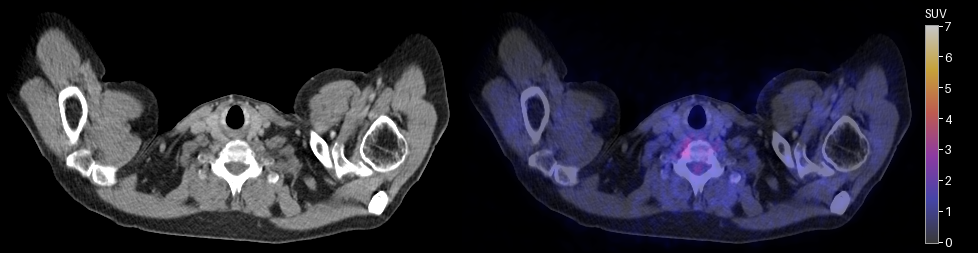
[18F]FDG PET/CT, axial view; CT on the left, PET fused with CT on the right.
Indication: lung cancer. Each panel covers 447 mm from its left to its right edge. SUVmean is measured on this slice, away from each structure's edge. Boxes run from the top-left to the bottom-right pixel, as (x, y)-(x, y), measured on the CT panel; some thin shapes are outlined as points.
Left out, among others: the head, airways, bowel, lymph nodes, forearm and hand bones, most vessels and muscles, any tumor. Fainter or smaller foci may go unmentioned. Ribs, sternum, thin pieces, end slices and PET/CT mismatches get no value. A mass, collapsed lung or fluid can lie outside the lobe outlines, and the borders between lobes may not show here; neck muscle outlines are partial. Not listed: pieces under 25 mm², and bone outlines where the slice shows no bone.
Lower neck and top of the chest.
On this slice:
Left thyroid lobe: (249, 115)-(261, 137)
Right thyroid lobe: (206, 114)-(221, 137)
Left deep back muscles: (243, 180)-(270, 211); SUVmean 1.1
Right deep back muscles: (199, 178)-(226, 205); SUVmean 1.0
Left clavicle: (311, 133)-(333, 170); SUVmean 0.5
Right clavicle: (92, 164)-(114, 183); SUVmean 0.6
Left humerus: (360, 115)-(407, 171); SUVmean 0.3
Right humerus: (59, 85)-(86, 141); SUVmean 0.5
Left scapula: (332, 147)-(373, 177) and (368, 191)-(388, 213); SUVmean 0.9
Right scapula: (67, 150)-(93, 175); SUVmean 0.6
Vertebrae (parts of three levels): (227, 140)-(246, 147) and outline (223, 149) (250, 149) (257, 163) (262, 158) (272, 158) (273, 162) (262, 165) (255, 176) (248, 176) (239, 186) (238, 193) (233, 194) (230, 183) (213, 170) (211, 163) (199, 159) (200, 154) (218, 158) and (268, 172)-(278, 182); SUVmean 1.8